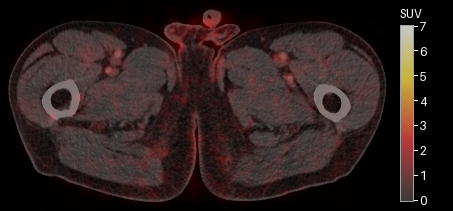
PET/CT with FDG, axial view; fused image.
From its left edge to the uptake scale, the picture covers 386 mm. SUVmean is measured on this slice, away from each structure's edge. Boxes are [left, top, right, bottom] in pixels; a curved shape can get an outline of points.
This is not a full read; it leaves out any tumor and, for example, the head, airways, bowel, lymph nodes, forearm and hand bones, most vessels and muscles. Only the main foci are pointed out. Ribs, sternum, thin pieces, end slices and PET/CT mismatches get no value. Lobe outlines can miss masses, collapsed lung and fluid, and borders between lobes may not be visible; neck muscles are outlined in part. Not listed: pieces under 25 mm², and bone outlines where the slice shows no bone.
Upper thighs.
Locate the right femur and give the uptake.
At [42, 80, 79, 119]; SUVmean 0.3.
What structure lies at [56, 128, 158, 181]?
Right gluteus maximus, SUVmean 0.3.
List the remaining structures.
Left femur: [314, 84, 350, 121]; SUVmean 0.3
Left gluteus maximus: [243, 130, 335, 179]; SUVmean 0.3